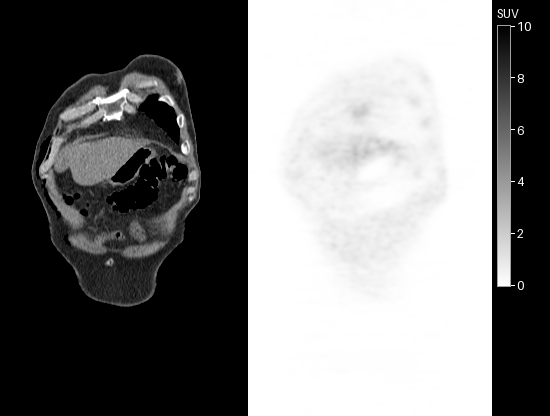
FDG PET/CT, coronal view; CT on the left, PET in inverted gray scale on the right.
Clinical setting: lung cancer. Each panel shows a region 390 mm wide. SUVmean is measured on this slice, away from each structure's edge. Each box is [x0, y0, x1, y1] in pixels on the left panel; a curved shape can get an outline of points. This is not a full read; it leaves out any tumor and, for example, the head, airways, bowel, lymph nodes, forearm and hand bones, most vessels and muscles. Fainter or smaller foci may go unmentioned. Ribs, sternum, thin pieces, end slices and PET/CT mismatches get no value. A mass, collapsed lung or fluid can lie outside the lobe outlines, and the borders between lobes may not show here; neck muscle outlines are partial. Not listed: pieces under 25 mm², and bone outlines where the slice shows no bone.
The plane lies in the front part of the trunk.
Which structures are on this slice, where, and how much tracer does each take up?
[{"structure": "liver", "location": "[53, 137, 147, 185]", "uptake": "SUVmean 1.2"}, {"structure": "left upper lobe", "location": "[139, 94, 178, 141]", "uptake": "SUVmean 0.3"}, {"structure": "stomach", "location": "[106, 146, 156, 185]", "uptake": "SUVmean 0.3"}, {"structure": "sternum", "location": "[98, 88, 126, 119]"}, {"structure": "left ribs", "location": "[161, 96, 173, 104] and [177, 116, 184, 126] and [182, 141, 189, 151]"}]